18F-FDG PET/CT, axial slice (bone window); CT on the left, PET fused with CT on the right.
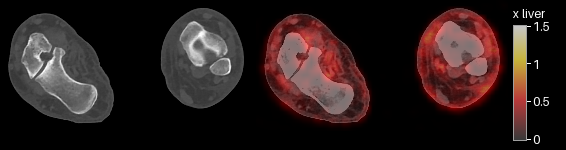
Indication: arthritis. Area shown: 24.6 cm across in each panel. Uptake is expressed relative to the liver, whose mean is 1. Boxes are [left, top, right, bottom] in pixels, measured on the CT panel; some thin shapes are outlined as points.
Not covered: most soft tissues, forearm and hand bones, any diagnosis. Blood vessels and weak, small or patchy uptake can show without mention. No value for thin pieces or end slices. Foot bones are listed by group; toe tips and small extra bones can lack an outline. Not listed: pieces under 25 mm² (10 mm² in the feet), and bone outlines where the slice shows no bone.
The slice passes through the ankles or feet.
Outlined structures:
Left fibula: [210, 55, 231, 74]; mean uptake 0.2 times the liver's
Left tibia: [179, 22, 228, 67]; mean uptake 0.2 times the liver's
Right tarsal bones: [21, 32, 97, 114]; mean uptake 0.1 times the liver's